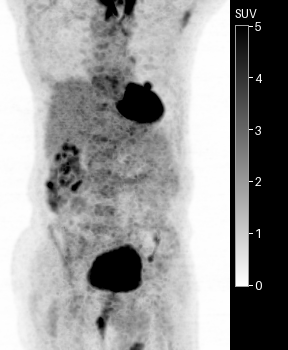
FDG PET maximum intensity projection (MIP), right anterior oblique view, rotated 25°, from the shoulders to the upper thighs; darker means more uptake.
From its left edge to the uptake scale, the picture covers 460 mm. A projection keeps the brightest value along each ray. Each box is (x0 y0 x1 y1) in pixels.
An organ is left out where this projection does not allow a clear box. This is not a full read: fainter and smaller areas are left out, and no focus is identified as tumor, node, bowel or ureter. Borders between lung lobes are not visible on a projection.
[{"structure": "heart", "location": "(87 68 167 124)", "uptake": "peak above SUV 5, the top of the scale"}, {"structure": "liver", "location": "(44 78 141 164)", "uptake": "projected value about SUV 2.5"}, {"structure": "right kidney", "location": "(47 136 88 198)", "uptake": "peak above SUV 5, the top of the scale"}, {"structure": "urinary bladder", "location": "(85 244 143 296)", "uptake": "peak above SUV 5, the top of the scale"}]
Increased uptake at the levels from the lower neck down to the chest covers (95 0 137 37) (peak above SUV 5, the top of the scale). A focus of increased uptake lies in the left lung field, in or next to the left lower lobe, at (142 80 152 89); peak above SUV 5, the top of the scale. There is a focus of increased uptake in the left arm or shoulder (peak SUV 3.6 in this picture), at (182 11 191 24).
Further areas of uptake project over the abdomen or pelvis at (96 316 105 329) and (66 157 79 165); highest among them: peak above SUV 5, the top of the scale.